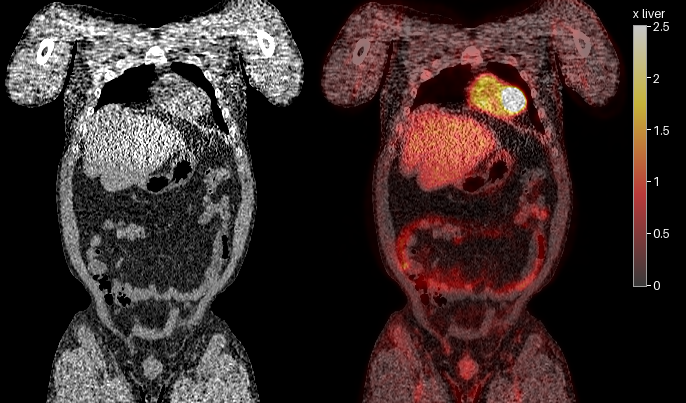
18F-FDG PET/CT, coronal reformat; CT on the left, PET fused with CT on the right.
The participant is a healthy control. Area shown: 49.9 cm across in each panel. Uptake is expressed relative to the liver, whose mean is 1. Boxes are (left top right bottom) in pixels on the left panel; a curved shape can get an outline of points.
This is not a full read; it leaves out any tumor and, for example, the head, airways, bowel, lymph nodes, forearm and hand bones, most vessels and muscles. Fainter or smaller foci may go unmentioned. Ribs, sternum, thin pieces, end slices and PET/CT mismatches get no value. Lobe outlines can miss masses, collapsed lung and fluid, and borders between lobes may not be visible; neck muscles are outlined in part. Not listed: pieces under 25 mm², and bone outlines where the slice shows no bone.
The plane lies in the front part of the trunk.
[{"structure": "liver", "location": "(82 106 183 191)", "uptake": "here 1.0 times the whole liver's mean"}, {"structure": "right middle lobe", "location": "(95 75 154 109)", "uptake": "mean uptake 0.1 times the liver's"}, {"structure": "left upper lobe", "location": "outline 173,63 194,66 200,70 214,91 214,97 221,111 221,118 227,132 220,129 216,124 212,112 212,101 206,91 173,71 171,68", "uptake": "mean uptake 0.2 times the liver's"}, {"structure": "right upper lobe", "location": "(124 66 153 74)"}, {"structure": "stomach", "location": "(136 151 195 194)", "uptake": "mean uptake 0.3 times the liver's"}, {"structure": "myocardium", "location": "(188 89 208 112)", "uptake": "peak above 2.5 times the liver's mean, the top of the scale"}, {"structure": "right ventricle", "location": "(154 75 197 119)", "uptake": "mean uptake 1.5 times the liver's"}, {"structure": "left humerus", "location": "(256 29 273 56)", "uptake": "mean uptake 0.3 times the liver's"}, {"structure": "right humerus", "location": "(37 38 53 65)", "uptake": "mean uptake 0.2 times the liver's"}, {"structure": "sternum", "location": "(145 45 164 63)"}, {"structure": "right ribs", "location": "(106 73 108 81) and (95 89 100 96) and (87 107 93 113) and (80 126 84 131)"}, {"structure": "left ribs", "location": "(195 59 199 62) and (204 72 210 80) and (214 89 218 96) and (222 108 227 116) and (228 127 233 135)"}]